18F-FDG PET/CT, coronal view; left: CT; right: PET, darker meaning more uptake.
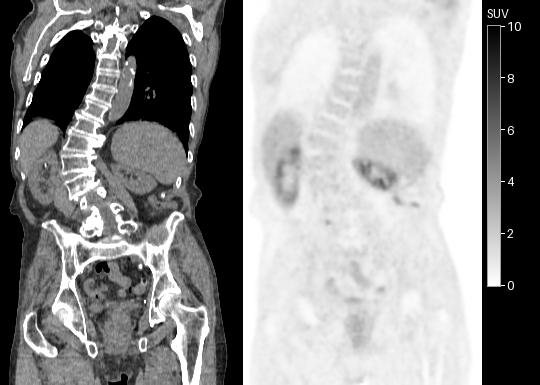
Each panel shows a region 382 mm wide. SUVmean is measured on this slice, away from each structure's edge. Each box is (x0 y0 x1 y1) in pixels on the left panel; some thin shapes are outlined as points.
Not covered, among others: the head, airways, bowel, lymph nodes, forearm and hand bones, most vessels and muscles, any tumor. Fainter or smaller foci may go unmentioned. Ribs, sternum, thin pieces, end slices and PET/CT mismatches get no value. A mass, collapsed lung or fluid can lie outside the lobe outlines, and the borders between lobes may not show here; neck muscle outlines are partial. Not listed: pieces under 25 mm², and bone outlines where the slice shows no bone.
The plane lies in the back part of the trunk.
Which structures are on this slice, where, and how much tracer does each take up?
Structures:
Left kidney: (112 165 155 194); SUVmean 3.9
Right kidney: (28 151 56 205); SUVmean 3.8
Liver: (20 120 58 175); SUVmean 2.5
Left lower lobe: (116 39 190 152); SUVmean 0.7
Right lower lobe: (22 39 94 131); SUVmean 0.5
Left upper lobe: (133 18 190 85); SUVmean 0.4
Right upper lobe: (62 30 91 48)
Spleen: (111 121 185 184); SUVmean 2.1
Aorta: (108 56 136 120); SUVmean 1.9
Left deep back muscles: (119 4 135 25); SUVmean 1.1
Right deep back muscles: (94 7 113 25); SUVmean 1.0
Left gluteus medius: (175 223 210 300); SUVmean 0.8
Right gluteus medius: (25 230 55 310); SUVmean 0.8
Left gluteus minimus: outline 170,255 176,255 182,277 195,297 194,303 188,300 178,287 177,281 169,270 168,258; SUVmean 0.9
Right gluteus minimus: outline 56,271 59,271 60,274 57,291 49,307 45,308 44,304 53,286 53,278
Left psoas: outline 98,158 127,192 132,200 134,210 130,210 123,200 111,191 98,168; SUVmean 0.8
Left iliacus: (147 225 163 242)
Right psoas: (54 176 74 215); SUVmean 0.8
Left ilium and acetabulum: (147 211 183 326); SUVmean 1.1
Left inferior pubic (ischiopubic) ramus and ischium: (138 338 146 352); SUVmean 1.0
Right ilium, acetabulum and ischium: outline 50,220 53,220 56,226 65,234 74,234 72,243 75,264 79,271 74,276 73,284 83,315 85,340 91,341 96,346 96,354 93,358 89,356 85,343 65,326 61,316 56,314 52,308 61,286 62,253 52,232 42,226 43,222 49,222; SUVmean 1.1
Sacrum: (74 236 148 271); SUVmean 1.3
Left femur: (158 294 208 384); SUVmean 0.6
Right femur: (23 313 55 358) and (56 311 64 321); SUVmean 0.6
Left scapula: outline 185,4 190,5 193,20 201,25 201,39 199,41 195,38 188,19 182,13 167,10 181,7; SUVmean 1.1
Right scapula: outline 53,0 56,0 59,8 62,11 89,11 88,13 81,13 80,11 74,11 73,13 62,13 53,21 52,24 47,26 45,31 42,33 42,36 36,46 36,50 31,58 29,78 28,80 24,80 24,76 28,68 31,56 34,52 37,40 39,39 45,26 56,15 56,9
Vertebrae (parts of 15 levels): (116 7 118 15) and (112 19 118 27) and (95 21 102 29) and (100 25 130 38) and (100 37 107 52) and (111 37 120 55) and (97 54 118 73) and (94 72 117 89) and (87 86 113 104) and (82 100 106 122) and (72 116 102 138) and (63 134 101 154) and (61 155 94 173) and (65 172 96 199) and (97 186 105 196) and (80 197 86 208) and (109 204 122 213) and (86 207 100 224) and (116 216 136 233) and (79 222 101 236) and (111 234 118 238); SUVmean 1.6
Right ribs: (72 21 91 29) and (50 32 66 46) and (91 32 99 41) and (97 49 99 55) and (40 54 47 66) and (34 74 39 83) and (26 93 31 106) and (17 120 21 133) and (15 148 18 159) and (21 172 23 178)
Left ribs: (141 12 148 18) and (131 25 137 31) and (183 33 190 45) and (121 39 126 48) and (189 54 195 66) and (191 76 196 87) and (191 97 195 110) and (189 123 193 136) and (188 151 191 161) and (177 178 180 187) and (161 193 163 196)
Increased uptake in or close to the left kidney lies at (116 162 128 177) and (128 171 152 189); brightest of these: peak SUV 6.4 in this picture. On PET there is increased uptake at (32 160 41 178), (45 193 50 201) and (47 148 55 161), in or next to the right kidney (brightest of these: peak SUV 5.2 in this picture).